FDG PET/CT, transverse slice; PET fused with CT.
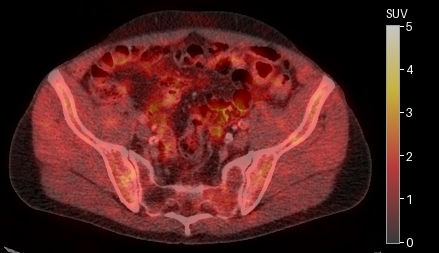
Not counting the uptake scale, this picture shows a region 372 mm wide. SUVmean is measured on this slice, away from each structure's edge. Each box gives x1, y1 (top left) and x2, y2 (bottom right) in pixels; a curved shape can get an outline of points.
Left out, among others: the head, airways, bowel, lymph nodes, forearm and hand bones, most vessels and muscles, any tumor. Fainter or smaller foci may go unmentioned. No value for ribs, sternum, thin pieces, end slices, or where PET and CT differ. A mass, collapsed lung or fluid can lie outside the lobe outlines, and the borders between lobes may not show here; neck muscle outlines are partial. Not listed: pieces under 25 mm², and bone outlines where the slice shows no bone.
The slice passes through the pelvis.
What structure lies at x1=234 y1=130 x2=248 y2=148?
Left iliac vein.
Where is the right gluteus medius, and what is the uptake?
Outline 41,100 45,101 62,136 102,166 106,183 95,182 69,166 49,163 38,156 32,117 35,104; SUVmean 1.5.
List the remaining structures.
Right iliac vein: x1=137 y1=124 x2=150 y2=139
Right iliopsoas: x1=72 y1=87 x2=134 y2=143; SUVmean 1.3
Right gluteus minimus: outline 49,90 56,95 63,119 94,154 87,153 58,129 47,106; SUVmean 1.4
Left gluteus minimus: outline 329,95 333,95 334,108 319,136 297,153 286,156 288,150 308,137 314,129 321,106; SUVmean 1.2
Right deep back muscles: x1=151 y1=215 x2=180 y2=231; SUVmean 0.9
Left deep back muscles: x1=198 y1=220 x2=223 y2=233
Left iliopsoas: x1=246 y1=81 x2=317 y2=146; SUVmean 1.3
Left ilium: outline 323,77 330,78 334,86 320,106 313,129 277,158 259,202 248,213 241,213 241,194 246,185 244,178 247,167 251,165 249,155 273,146 291,133 303,119; SUVmean 1.8
Right ilium: outline 55,69 59,70 73,95 80,120 104,140 119,144 128,152 126,157 136,175 136,210 131,210 118,196 100,152 81,139 67,123 57,90 49,82 49,74; SUVmean 1.9
Left iliac artery: x1=240 y1=118 x2=246 y2=128
Right iliac artery: x1=135 y1=112 x2=146 y2=122
Left gluteus medius: outline 337,106 342,106 345,112 345,142 339,159 269,193 277,172 292,157 318,140; SUVmean 1.4
Left gluteus maximus: outline 326,174 330,175 333,185 316,202 257,225 241,226 241,221 259,211 272,198; SUVmean 1.0
Sacrum: x1=131 y1=154 x2=250 y2=233; SUVmean 1.3
Right gluteus maximus: outline 44,166 59,169 96,187 137,215 143,225 129,225 55,197 41,183 40,169; SUVmean 1.0